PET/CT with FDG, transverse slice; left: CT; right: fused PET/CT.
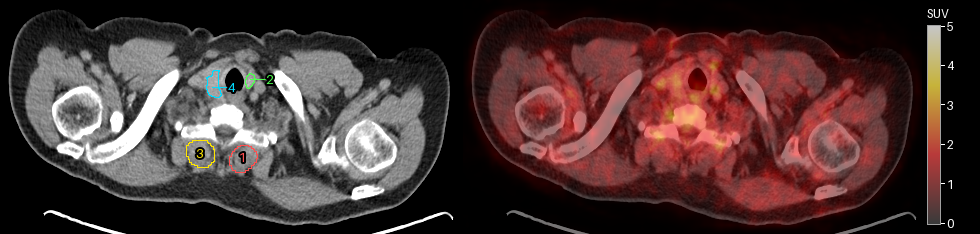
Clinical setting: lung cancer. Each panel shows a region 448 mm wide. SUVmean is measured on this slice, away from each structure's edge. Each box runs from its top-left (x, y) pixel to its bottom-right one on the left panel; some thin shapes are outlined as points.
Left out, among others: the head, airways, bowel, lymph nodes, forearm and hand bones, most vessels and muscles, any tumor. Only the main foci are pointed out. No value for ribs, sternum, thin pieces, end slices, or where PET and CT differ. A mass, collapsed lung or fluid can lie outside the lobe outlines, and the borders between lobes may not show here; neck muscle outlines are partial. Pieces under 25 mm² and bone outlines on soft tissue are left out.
Lower neck.
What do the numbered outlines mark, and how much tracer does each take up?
1: left paraspinal muscles (part), mean SUV 1.2
2: left lobe of the thyroid
3: right paraspinal muscles (part), mean SUV 1.4
4: right lobe of the thyroid
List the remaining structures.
Left clavicle: outline (276, 70) (287, 76) (297, 88) (304, 122) (275, 82) (273, 72) and (313, 156) to (322, 168); mean SUV 0.9
Right clavicle: outline (174, 70) (179, 72) (177, 80) (138, 141) (114, 158) (91, 161) (86, 155) (86, 145) (95, 148) (123, 134) (139, 116) (155, 85); mean SUV 0.9
Left humerus: (345, 120) to (396, 173); mean SUV 0.8
Right humerus: (52, 86) to (102, 140); mean SUV 1.0
Left scapula: (317, 137) to (355, 168) and (352, 185) to (381, 198); mean SUV 1.1
Right scapula: (58, 140) to (84, 158) and (111, 113) to (122, 132); mean SUV 0.8
Vertebrae (parts of two levels): (211, 105) to (242, 124) and (182, 125) to (214, 138) and (234, 131) to (267, 145); mean SUV 2.1
Right rib: (175, 122) to (181, 128)
Left rib: (268, 132) to (276, 142)